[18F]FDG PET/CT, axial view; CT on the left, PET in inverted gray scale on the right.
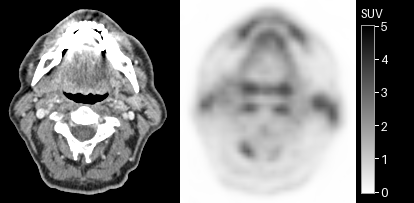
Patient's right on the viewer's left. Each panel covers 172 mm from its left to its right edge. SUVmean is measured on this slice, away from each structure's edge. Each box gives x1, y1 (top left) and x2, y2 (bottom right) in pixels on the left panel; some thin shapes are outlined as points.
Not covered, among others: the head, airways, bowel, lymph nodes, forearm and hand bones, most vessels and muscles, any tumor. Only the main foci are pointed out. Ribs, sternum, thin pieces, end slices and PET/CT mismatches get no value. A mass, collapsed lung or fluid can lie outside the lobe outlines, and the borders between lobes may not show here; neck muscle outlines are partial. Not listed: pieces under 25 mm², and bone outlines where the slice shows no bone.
Level of the upper cervical spine.
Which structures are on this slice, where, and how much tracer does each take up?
Cervical vertebra: x1=71 y1=107 x2=98 y2=123 and x1=49 y1=112 x2=59 y2=120 and outline 105,116 118,119 119,125 114,125 107,137 95,143 87,156 90,162 86,162 82,152 74,158 68,139 57,131 57,124 67,127 77,141 84,143 106,123; SUVmean about 1.2
There is a focus of increased uptake at the level of the upper neck, near the midline, in front of the spine (peak SUV 3.5 in this picture), at x1=59 y1=82 x2=112 y2=96. Focal uptake at the level of the upper neck, over 4 cm in front of the spine, at x1=59 y1=21 x2=77 y2=37: peak SUV 3.3 in this picture. Focal uptake at the level of the upper neck, far left of the midline, at x1=132 y1=97 x2=156 y2=119: peak SUV 3.3 in this picture. There is a focus of increased uptake at the level of the upper neck, right of the midline, next to the spine (peak SUV 3.2 in this picture), at x1=62 y1=103 x2=75 y2=111. There is a focus of increased uptake at the level of the upper neck, left of the midline, next to the spine (peak SUV 3.2 in this picture), at x1=94 y1=105 x2=108 y2=113. A focus of increased uptake lies at the level of the upper neck, over 4 cm in front of the spine, left of the midline, at x1=109 y1=25 x2=123 y2=40; peak SUV 3.1 in this picture.